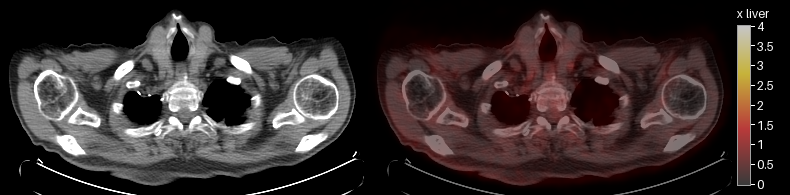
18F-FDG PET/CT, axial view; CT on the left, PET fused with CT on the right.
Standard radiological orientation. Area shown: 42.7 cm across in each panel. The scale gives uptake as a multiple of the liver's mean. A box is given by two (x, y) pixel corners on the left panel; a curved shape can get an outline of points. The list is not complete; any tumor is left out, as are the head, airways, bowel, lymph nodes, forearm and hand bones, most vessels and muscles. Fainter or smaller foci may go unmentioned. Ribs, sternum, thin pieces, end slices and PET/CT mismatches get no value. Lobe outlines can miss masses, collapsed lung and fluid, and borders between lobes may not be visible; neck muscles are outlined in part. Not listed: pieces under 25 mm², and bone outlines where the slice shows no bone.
Lower neck and top of the chest.
| Structure | Location | Uptake |
|---|---|---|
| left upper lobe | (204, 80)-(249, 125) | mean uptake 0.3 times the liver's |
| right upper lobe | (124, 93)-(159, 124) | - |
| left thyroid lobe | (191, 43)-(205, 71) | - |
| right thyroid lobe | (154, 44)-(168, 67) | - |
| left deep back muscles | (188, 131)-(212, 151) | mean uptake 0.4 times the liver's |
| right deep back muscles | (157, 129)-(181, 152) | mean uptake 0.5 times the liver's |
| left clavicle | (232, 57)-(250, 72) | - |
| right clavicle | (115, 62)-(132, 79) | - |
| left humerus | (293, 74)-(338, 119) | mean uptake 0.1 times the liver's |
| right humerus | (34, 70)-(77, 119) | mean uptake 0.2 times the liver's |
| left scapula | (273, 108)-(304, 127) and (297, 133)-(325, 150) | mean uptake 0.3 times the liver's |
| right scapula | (68, 107)-(99, 126) and (56, 135)-(83, 154) | mean uptake 0.3 times the liver's |
| vertebrae (parts of three levels) | (168, 79)-(196, 93) and (169, 95)-(197, 111) and (158, 117)-(180, 137) and (189, 117)-(214, 135) | mean uptake 0.6 times the liver's |
| right ribs | (126, 81)-(139, 88) and (112, 103)-(122, 113) and (124, 122)-(162, 135) | - |
| left ribs | (227, 76)-(240, 84) and (251, 96)-(260, 106) and (203, 114)-(213, 125) and (220, 123)-(254, 133) | - |